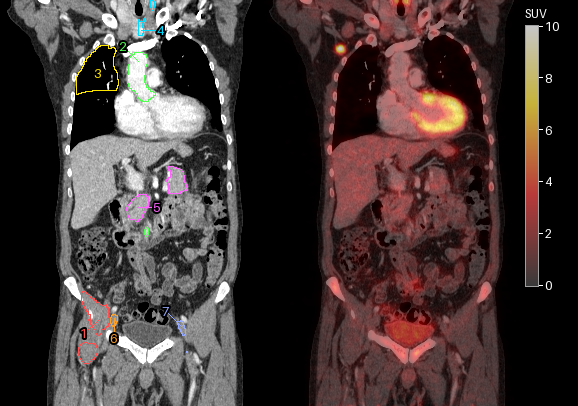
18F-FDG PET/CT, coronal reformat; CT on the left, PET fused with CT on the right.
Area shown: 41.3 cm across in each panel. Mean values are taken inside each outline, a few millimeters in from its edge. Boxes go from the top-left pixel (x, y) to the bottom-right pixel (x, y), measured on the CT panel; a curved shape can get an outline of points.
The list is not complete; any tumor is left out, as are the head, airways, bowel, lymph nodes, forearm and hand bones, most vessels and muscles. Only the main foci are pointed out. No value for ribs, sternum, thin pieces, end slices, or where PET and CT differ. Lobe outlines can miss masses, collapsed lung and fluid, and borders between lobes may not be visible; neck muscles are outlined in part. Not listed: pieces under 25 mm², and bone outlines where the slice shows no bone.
The plane lies in the middle of the trunk.
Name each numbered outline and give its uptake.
1: right iliopsoas, SUVmean 0.9
2: aorta, SUVmean 1.6, below the liver
3: right upper lobe, SUVmean 0.4, well below the liver
4: left thyroid lobe
5: pancreas, SUVmean 1.8, similar to the liver
6: right external iliac or femoral vein
7: left external iliac or femoral vein
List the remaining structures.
Urinary bladder: (122, 320) to (170, 345); peak SUV 4.7 in this picture
Liver: (71, 136) to (180, 228); SUVmean 1.9
Left lower lobe: (212, 108) to (220, 128)
Right lower lobe: (70, 106) to (112, 148); SUVmean 0.4, well below the liver
Right middle lobe: (74, 91) to (116, 121); SUVmean 0.6, well below the liver
Left upper lobe: (162, 36) to (219, 111); SUVmean 0.4, well below the liver
Stomach: (174, 142) to (192, 156); SUVmean 2.4, above the liver
Right thyroid lobe: outline (118, 0) (123, 0) (128, 12) (137, 18) (137, 35) (134, 35) (131, 19) (129, 16) (125, 15) (122, 3) (118, 9)
Myocardium: outline (168, 92) (183, 92) (200, 102) (205, 112) (205, 120) (200, 131) (193, 135) (181, 137) (156, 133) (152, 126) (151, 110) (155, 112) (162, 126) (172, 132) (188, 132) (198, 123) (198, 110) (190, 101) (181, 97) (163, 100) (159, 96); SUVmean 5.0, well above the liver
Right atrium: (114, 91) to (150, 135); SUVmean 1.7, similar to the liver
Left ventricle: (149, 97) to (197, 131); SUVmean 4.6, well above the liver
Right ventricle: (145, 124) to (156, 136)
Left external iliac or femoral artery: (181, 315) to (186, 322)
Right external iliac artery: (111, 306) to (116, 312)
Portal and splenic vein: (121, 158) to (143, 190) and (162, 182) to (167, 191); SUVmean 1.5, below the liver
Pulmonary artery: (146, 68) to (159, 86); SUVmean 1.8, similar to the liver
Left iliopsoas: (187, 289) to (216, 356); SUVmean 0.9
Left pubic bone: (147, 339) to (172, 363); SUVmean 3.0 outside the focus
Left ilium: (217, 282) to (228, 301); SUVmean 3.0
Right acetabulum and pubic bone: outline (107, 330) (114, 335) (125, 336) (139, 347) (142, 347) (145, 350) (143, 363) (128, 348) (121, 346) (111, 338) (107, 338); SUVmean 3.2
Right ilium: (64, 276) to (80, 299); SUVmean 3.3
Left clavicle: (156, 8) to (167, 27); SUVmean 2.4
Right clavicle: (102, 13) to (115, 27); SUVmean 2.5
Right humerus: (38, 0) to (49, 3)
Right ribs: (104, 34) to (113, 44) and (93, 41) to (98, 48) and (79, 56) to (84, 64) and (72, 72) to (75, 80) and (71, 91) to (73, 100) and (68, 106) to (72, 115) and (67, 123) to (71, 133) and (65, 145) to (69, 153) and (68, 168) to (70, 176) and (68, 188) to (71, 195)
Left ribs: (166, 27) to (177, 38) and (184, 32) to (190, 38) and (201, 44) to (206, 51) and (209, 62) to (212, 70) and (215, 78) to (217, 86) and (219, 94) to (222, 103) and (221, 115) to (225, 123) and (227, 134) to (230, 143) and (228, 161) to (230, 167) and (227, 182) to (230, 190)
On PET there is increased uptake at (131, 323) to (145, 337) and (151, 330) to (156, 338), in or next to the urinary bladder (highest among them: peak SUV 4.7 in this picture).
There is a focus of increased uptake in the chest, right of the midline (peak above SUV 10, the top of the scale), at (71, 42) to (83, 54). A focus of increased uptake lies in the lower neck, near the midline, next to the left thyroid lobe, at (129, 0) to (149, 11); peak SUV 6.1 in this picture. A focus of increased uptake lies over the left pubic body, at (152, 350) to (156, 354); peak SUV 4.9 in this picture.